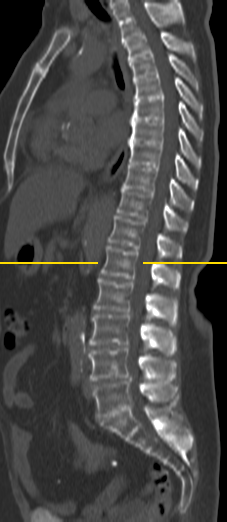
Sagittal CT along the spine; the yellow line, broken over the vertebra, marks the level of the next picture.
Level: L1.
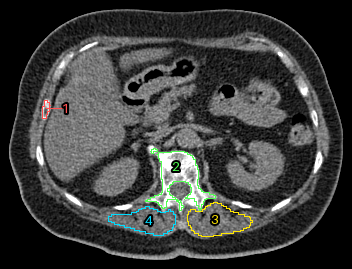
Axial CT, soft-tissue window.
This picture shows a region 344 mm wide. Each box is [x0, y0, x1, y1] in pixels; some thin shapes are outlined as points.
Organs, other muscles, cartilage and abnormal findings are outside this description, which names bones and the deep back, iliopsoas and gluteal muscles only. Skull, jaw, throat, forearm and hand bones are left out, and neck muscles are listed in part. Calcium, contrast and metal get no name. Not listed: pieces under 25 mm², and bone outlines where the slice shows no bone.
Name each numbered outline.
1: right 9th rib
2: L1 vertebra
3: left deep back muscles
4: right deep back muscles
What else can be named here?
Part of T12: [188, 200, 193, 204]
Left 8th rib: [301, 88, 306, 94]
Left 9th rib: [311, 111, 317, 124]
Left 10th rib: [315, 151, 321, 171]
Left 11th rib: [273, 199, 289, 210]
Left 12th rib: [233, 202, 250, 208]
Right 10th rib: [36, 146, 43, 164]
Right 11th rib: [65, 192, 80, 204]
Right 12th rib: [114, 205, 130, 208]